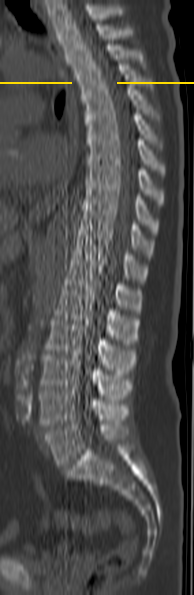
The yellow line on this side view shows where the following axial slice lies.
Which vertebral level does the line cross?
The line runs through the body of T4.
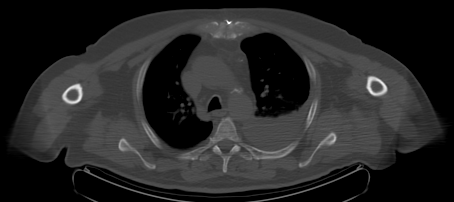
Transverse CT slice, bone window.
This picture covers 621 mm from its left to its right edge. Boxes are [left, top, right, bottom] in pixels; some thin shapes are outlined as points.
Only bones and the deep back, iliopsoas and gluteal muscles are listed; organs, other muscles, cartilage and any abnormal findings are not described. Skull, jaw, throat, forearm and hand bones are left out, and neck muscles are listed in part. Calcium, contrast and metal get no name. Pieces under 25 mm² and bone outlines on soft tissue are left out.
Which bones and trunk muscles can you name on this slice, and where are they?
Anatomy:
- T4 vertebra: [214, 118, 237, 141] and [222, 155, 230, 171] and [213, 150, 220, 154]
- Part of T5: [241, 153, 251, 159] and [200, 154, 209, 160] and [230, 145, 239, 151] and [213, 146, 220, 152]
- Left 3rd rib: [304, 58, 314, 80]
- Left 4th rib: [306, 101, 316, 128]
- Left 5th rib: [245, 143, 296, 158]
- Right 3rd rib: outline 146,61 148,62 143,74 137,98 138,77 140,70
- Right 4th rib: [142, 122, 159, 147]
- Right 5th rib: outline 211,138 213,139 213,143 200,151 196,151 196,157 194,159 181,158 182,154 207,146
- Sternum: [212, 22, 240, 39]
- Left humerus: [366, 75, 386, 95]
- Right humerus: [62, 83, 83, 104]
- Left scapula: outline 331,131 336,134 334,142 329,145 321,145 315,151 309,162 300,166 299,163 307,160
- Right scapula: outline 122,137 126,139 146,162 154,164 155,166 152,168 148,167 133,151 121,150 118,143
- Left deep back muscles: [229, 156, 255, 172]
- Right deep back muscles: [196, 156, 221, 172]